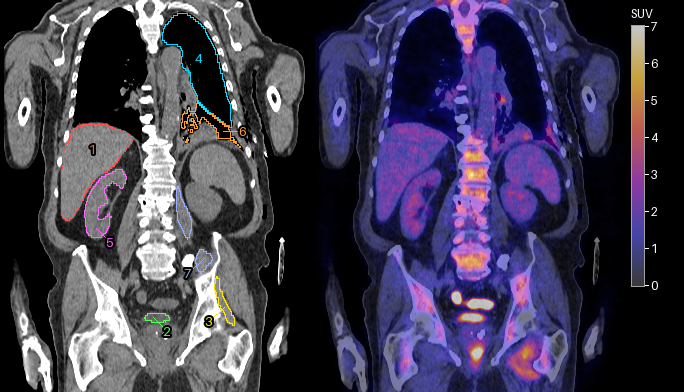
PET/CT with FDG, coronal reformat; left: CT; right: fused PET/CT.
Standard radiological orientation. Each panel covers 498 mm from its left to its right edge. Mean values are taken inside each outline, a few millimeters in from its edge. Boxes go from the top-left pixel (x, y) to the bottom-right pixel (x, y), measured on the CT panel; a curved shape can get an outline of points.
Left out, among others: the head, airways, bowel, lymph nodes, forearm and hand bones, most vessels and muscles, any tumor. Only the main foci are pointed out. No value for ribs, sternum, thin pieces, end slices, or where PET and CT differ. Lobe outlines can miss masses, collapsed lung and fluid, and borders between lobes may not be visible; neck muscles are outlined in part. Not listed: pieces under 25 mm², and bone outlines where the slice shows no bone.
The plane lies in the back part of the trunk.
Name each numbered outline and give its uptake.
1: liver, SUVmean 2.0
2: urinary bladder, peak above SUV 7, the top of the scale
3: left gluteus minimus, SUVmean 0.9
4: left upper lobe, SUVmean 0.4, well below the liver
5: right kidney, SUVmean 2.4, above the liver
6: left lower lobe, SUVmean 0.7 outside the focus, well below the liver
7: left iliopsoas, SUVmean 0.9
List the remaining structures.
Left kidney: (185, 182) to (222, 220); SUVmean 2.2, similar to the liver
Right lower lobe: (73, 69) to (145, 140); SUVmean 0.7, well below the liver
Right middle lobe: (77, 79) to (84, 83)
Right upper lobe: (77, 9) to (145, 78); SUVmean 0.4, well below the liver
Spleen: (190, 144) to (245, 203); SUVmean 2.1, similar to the liver
Aorta: (161, 47) to (180, 140); SUVmean 1.6, below the liver
Right iliac artery: (121, 279) to (126, 295)
Right iliac vein: (129, 268) to (137, 282)
Pulmonary artery: (181, 77) to (184, 82)
Left gluteus medius: (218, 242) to (250, 325); SUVmean 0.8
Right gluteus medius: (63, 257) to (84, 337); SUVmean 0.8
Right gluteus minimus: outline (86, 279) (90, 279) (95, 289) (97, 305) (95, 306) (93, 318) (76, 333) (75, 330) (82, 322) (88, 307); SUVmean 1.0
Right psoas: (117, 182) to (139, 260); SUVmean 1.0
Right iliopsoas: (96, 261) to (120, 288); SUVmean 1.3
Left ilium, acetabulum and ischium: outline (214, 231) (219, 233) (220, 236) (219, 262) (215, 264) (213, 276) (213, 290) (215, 303) (220, 309) (219, 316) (209, 324) (208, 337) (202, 338) (197, 342) (184, 356) (183, 363) (176, 365) (178, 354) (188, 346) (190, 326) (199, 301) (195, 281) (202, 274) (205, 274) (216, 260) (216, 249) (213, 245); SUVmean 2.2
Right ilium and acetabulum: outline (82, 244) (85, 246) (87, 262) (91, 271) (114, 289) (116, 293) (118, 307) (128, 328) (130, 346) (123, 342) (117, 342) (113, 338) (115, 337) (116, 328) (111, 320) (98, 320) (96, 316) (98, 294) (93, 281) (80, 255) (76, 252) (72, 254) (74, 249); SUVmean 2.3
Right inferior pubic (ischiopubic) ramus and ischium: (134, 349) to (145, 365)
Sacrum: (152, 274) to (170, 278) and (187, 263) to (190, 267)
Left femur: (218, 330) to (251, 382) and (204, 317) to (221, 331); SUVmean 1.1
Right femur: (68, 317) to (117, 391); SUVmean 1.2
Left humerus: (267, 86) to (280, 112); SUVmean 0.9
Right humerus: (18, 98) to (29, 127); SUVmean 1.3
Left scapula: outline (199, 0) (214, 0) (216, 5) (222, 8) (233, 8) (237, 2) (240, 2) (240, 8) (228, 10) (226, 13) (226, 18) (230, 24) (231, 40) (239, 43) (239, 50) (234, 50) (231, 44) (228, 33) (229, 24) (224, 16) (223, 9) (216, 7) (209, 1)
Right scapula: outline (87, 6) (87, 8) (88, 9) (88, 10) (87, 11) (86, 14) (84, 14) (83, 15) (83, 16) (81, 16) (80, 17) (80, 20) (76, 20) (75, 21) (75, 22) (72, 23) (71, 24) (71, 25) (68, 25) (67, 26) (67, 27) (66, 27) (65, 28) (65, 31) (64, 32) (64, 33) (63, 33) (62, 34) (62, 38) (63, 39) (63, 42) (62, 43) (62, 44) (63, 45) (63, 50) (64, 51) (64, 52) (63, 52) (62, 53) (63, 54) (63, 61) (62, 62) (61, 65) (59, 65) (58, 66) (58, 67) (56, 67) (56, 66) (54, 63) (54, 60) (55, 59) (55, 58) (59, 58) (60, 57) (60, 56) (61, 56) (62, 55) (62, 51) (61, 50) (60, 50) (60, 49) (61, 48) (61, 47) (60, 46) (60, 41) (61, 40) (61, 38) (62, 37) (62, 34) (63, 33) (63, 26) (62, 25) (62, 24) (70, 24) (71, 23) (72, 23) (73, 22) (73, 19) (76, 19) (77, 18) (77, 17) (78, 17) (79, 16) (79, 15) (80, 15) (81, 14) (81, 13) (83, 13) (84, 12) (84, 11) (85, 11) (86, 10) (86, 9) (87, 8) and (50, 15) to (57, 22)
Vertebrae (parts of 15 levels): (136, 0) to (146, 5) and (152, 0) to (162, 5) and outline (166, 2) (169, 3) (158, 13) (158, 20) (152, 20) (151, 22) (145, 22) (143, 20) (139, 22) (139, 13) (136, 6) (142, 6) (145, 16) (149, 19) (154, 14) (155, 6) (163, 6) and (141, 23) to (158, 35) and (145, 36) to (158, 50) and (149, 49) to (156, 53) and (141, 86) to (149, 89) and (140, 96) to (151, 102) and (143, 101) to (148, 102) and (140, 114) to (150, 123) and (143, 126) to (154, 130) and (143, 129) to (166, 145) and (143, 144) to (173, 164) and (143, 165) to (175, 183) and (139, 184) to (173, 200) and (138, 197) to (168, 215) and (140, 218) to (147, 226) and (161, 218) to (170, 226) and (138, 233) to (147, 243) and (163, 233) to (175, 241) and (143, 242) to (165, 247) and (137, 249) to (173, 271) and (185, 255) to (191, 260); SUVmean 4.2 outside the focus
Right ribs: (124, 6) to (132, 10) and (93, 11) to (107, 20) and (84, 28) to (89, 35) and (77, 41) to (83, 50) and (75, 56) to (79, 63) and (72, 73) to (76, 82) and (71, 90) to (75, 97) and (70, 107) to (73, 117) and (63, 131) to (67, 142) and (57, 158) to (61, 166) and (54, 189) to (57, 196)
Left ribs: (168, 2) to (196, 12) and (160, 17) to (162, 23) and (204, 21) to (211, 29) and (212, 36) to (217, 42) and (218, 49) to (222, 55) and (223, 62) to (226, 70) and (226, 81) to (231, 91) and (232, 99) to (236, 110) and (238, 122) to (241, 134) and (246, 146) to (250, 157) and (251, 180) to (253, 187)
Focal uptake at the edge of the spine, at (130, 0) to (141, 5): peak SUV 5.0 in this picture. A focus of increased uptake lies in the chest, left of the midline, at (184, 96) to (190, 102); peak SUV 4.8 in this picture. There is a focus of increased uptake in the left thigh (peak SUV 4.7 in this picture), at (210, 369) to (219, 376). A focus of increased uptake lies in the left thigh, at (201, 366) to (208, 372); peak SUV 4.5 in this picture. There is a focus of increased uptake in the lower neck, left of the midline, next to a left rib (peak SUV 4.1 in this picture), at (184, 0) to (193, 3). There is a focus of increased uptake in the lower neck, right of the midline, next to a right rib and the right upper lobe (peak SUV 3.9 in this picture), at (121, 0) to (127, 5). At the edge of a vertebra, degenerative change or muscle can take up FDG; infection, inflammation or a tumor can look the same.
There is also increased uptake at (204, 347) to (217, 359) (peak SUV 5.7 in this picture), outside the named organs. Uptake is also increased at (149, 298) to (178, 308), (154, 345) to (167, 363) and (136, 291) to (147, 305) (highest among them: peak above SUV 7, the top of the scale).